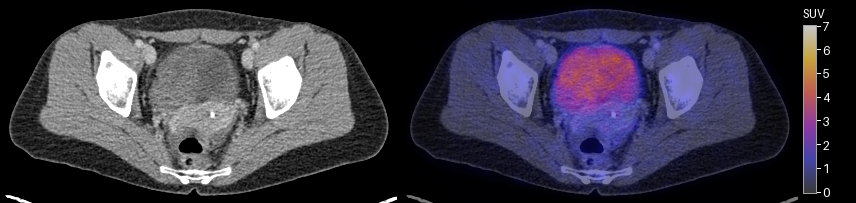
PET/CT with FDG, axial slice; CT on the left, PET fused with CT on the right.
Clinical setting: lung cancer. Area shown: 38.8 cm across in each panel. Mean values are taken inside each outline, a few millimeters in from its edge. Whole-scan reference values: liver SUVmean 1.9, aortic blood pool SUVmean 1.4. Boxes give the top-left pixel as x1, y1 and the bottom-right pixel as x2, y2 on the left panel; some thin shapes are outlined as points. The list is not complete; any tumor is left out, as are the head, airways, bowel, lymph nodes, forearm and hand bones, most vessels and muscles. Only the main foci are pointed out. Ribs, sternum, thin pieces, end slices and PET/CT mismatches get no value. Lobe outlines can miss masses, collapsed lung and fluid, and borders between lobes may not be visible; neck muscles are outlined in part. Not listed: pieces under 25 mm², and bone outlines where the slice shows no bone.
Pelvis.
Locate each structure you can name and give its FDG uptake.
| Structure | Location | Uptake |
|---|---|---|
| urinary bladder | x1=161 y1=45 x2=234 y2=98 | peak SUV 4.4 in this picture |
| left external iliac or femoral artery | x1=252 y1=41 x2=259 y2=50 | - |
| right external iliac or femoral artery | x1=135 y1=40 x2=142 y2=46 | - |
| left external iliac or femoral vein | x1=242 y1=49 x2=253 y2=66 | - |
| right external iliac or femoral vein | x1=142 y1=44 x2=154 y2=63 | - |
| left gluteus maximus | outline 345,98 350,107 351,122 344,131 292,148 253,173 240,173 240,163 260,144 286,129 316,123 | SUVmean about 0.5 |
| right gluteus maximus | outline 49,103 68,114 110,126 138,141 153,158 161,176 146,173 99,143 52,130 45,120 | SUVmean about 0.5 |
| left gluteus medius | x1=289 y1=46 x2=344 y2=123 | SUVmean about 0.6 |
| right gluteus medius | x1=49 y1=46 x2=88 y2=116 | SUVmean about 0.5 |
| left gluteus minimus | x1=292 y1=54 x2=316 y2=111 | SUVmean about 0.7 |
| right gluteus minimus | x1=75 y1=49 x2=105 y2=106 | SUVmean about 0.8 |
| left iliopsoas | x1=255 y1=29 x2=302 y2=62 | SUVmean about 0.7 |
| right iliopsoas | x1=91 y1=27 x2=139 y2=66 | SUVmean about 0.7 |
| left ilium and acetabulum | x1=259 y1=57 x2=301 y2=117 | SUVmean about 1.0 |
| right ilium and acetabulum | x1=97 y1=51 x2=136 y2=116 | SUVmean about 1.1 |
| sacrum | x1=160 y1=166 x2=230 y2=183 | - |
Increased uptake in or close to the urinary bladder lies at x1=211 y1=57 x2=217 y2=61; peak SUV 4.4 in this picture.